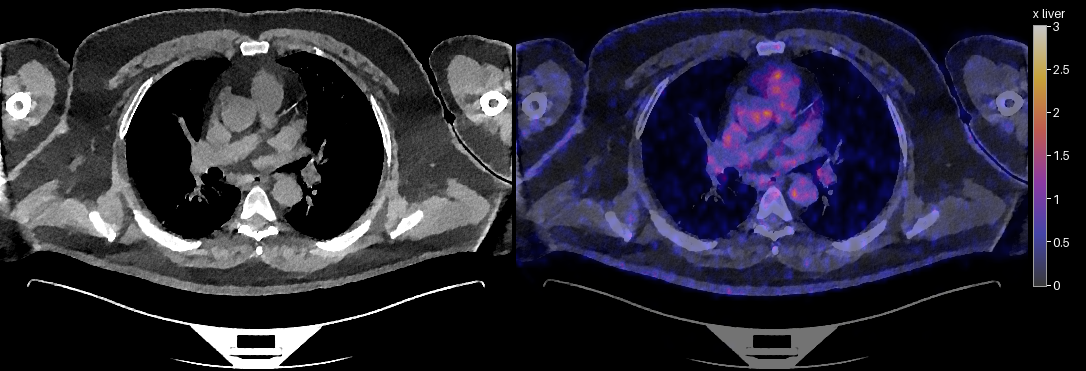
PET/CT with FDG, axial view; left: CT; right: fused PET/CT.
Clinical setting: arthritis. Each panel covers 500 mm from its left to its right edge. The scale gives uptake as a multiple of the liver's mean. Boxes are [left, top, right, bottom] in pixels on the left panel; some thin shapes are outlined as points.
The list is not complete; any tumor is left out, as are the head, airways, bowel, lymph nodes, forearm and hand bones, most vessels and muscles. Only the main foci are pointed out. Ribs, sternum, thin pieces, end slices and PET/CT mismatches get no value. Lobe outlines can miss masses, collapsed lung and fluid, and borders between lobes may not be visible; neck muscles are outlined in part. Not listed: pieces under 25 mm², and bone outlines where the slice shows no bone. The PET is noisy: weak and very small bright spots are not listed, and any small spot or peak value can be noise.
Thoracic level.
Left lower lobe [285, 170, 380, 238]: mean uptake 0.2 times the liver's. Right lower lobe, [136, 170, 240, 238], mean uptake 0.2 times the liver's. The right middle lobe is at [155, 135, 198, 171]. Left upper lobe [281, 50, 383, 174]: mean uptake 0.2 times the liver's. The right upper lobe is at [126, 58, 228, 186], mean uptake 0.2 times the liver's. The aorta is at [221, 98, 255, 131] and [273, 178, 301, 206], mean uptake 1.0 times the liver's. Main pulmonary artery, [251, 71, 280, 127], mean uptake 1.2 times the liver's. Pulmonary artery [194, 136, 256, 170] and [312, 174, 317, 179]: mean uptake 0.7 times the liver's. The left deep back muscles are at [264, 237, 300, 263], mean uptake 0.3 times the liver's. Right deep back muscles [214, 236, 253, 258]: mean uptake 0.2 times the liver's. Left humerus [480, 89, 507, 115]: mean uptake 0.3 times the liver's. Right humerus [4, 92, 29, 118]: mean uptake 0.3 times the liver's. Left scapula at [391, 212, 421, 237]. Right scapula [92, 213, 114, 240]: mean uptake 0.4 times the liver's. Sternum at [240, 41, 268, 54]. Vertebrae (parts of two levels) [241, 188, 275, 220] and [238, 227, 277, 241] and [256, 247, 261, 254]: mean uptake 0.6 times the liver's. The right ribs are at outline 147,80 150,80 150,84 131,117 125,136 120,141 120,128 124,116 and outline 137,214 161,233 186,242 202,243 191,249 172,249 152,238 141,226. The left ribs are at outline 372,99 384,120 390,140 388,172 388,156 383,146 383,137 375,116 and outline 363,225 367,225 364,232 340,249 323,249 315,244 345,236.